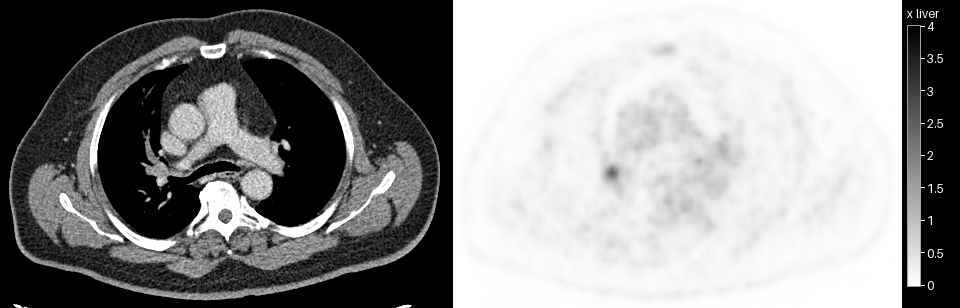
PET/CT with FDG, transverse slice; CT on the left, PET in inverted gray scale on the right.
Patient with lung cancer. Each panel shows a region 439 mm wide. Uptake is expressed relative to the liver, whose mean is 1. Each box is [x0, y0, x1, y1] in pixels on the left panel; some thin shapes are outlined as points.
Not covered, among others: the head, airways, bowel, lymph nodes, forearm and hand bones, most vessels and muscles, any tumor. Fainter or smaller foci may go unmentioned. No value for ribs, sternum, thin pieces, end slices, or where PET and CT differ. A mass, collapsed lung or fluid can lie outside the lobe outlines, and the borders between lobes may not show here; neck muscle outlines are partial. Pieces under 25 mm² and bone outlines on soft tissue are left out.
Thoracic level.
| Structure | Location | Uptake |
|---|---|---|
| left lower lobe | [255, 180, 322, 225] | mean uptake 0.3 times the liver's |
| right lower lobe | [175, 203, 199, 233] | - |
| left upper lobe | [243, 60, 345, 205] | mean uptake 0.2 times the liver's |
| right upper lobe | [98, 66, 199, 237] | mean uptake 0.2 times the liver's |
| aorta | [171, 104, 204, 137] and [240, 169, 271, 199] | mean uptake 0.7 times the liver's |
| pulmonary artery | outline 217,86 230,87 237,125 270,149 279,161 279,168 273,171 263,168 241,156 227,142 217,143 204,156 186,162 189,150 208,129 208,115 201,105 201,95 | mean uptake 0.6 times the liver's |
| left deep back muscles | [232, 229, 267, 254] | mean uptake 0.2 times the liver's |
| right deep back muscles | [189, 232, 224, 259] | mean uptake 0.3 times the liver's |
| left scapula | outline 389,172 392,172 394,177 384,191 373,195 368,203 352,217 328,230 332,224 358,210 | - |
| right scapula | outline 62,193 66,195 77,212 94,222 101,231 116,235 121,239 111,238 99,233 87,220 67,210 60,201 | - |
| sternum | [200, 44, 225, 58] | - |
| vertebrae (parts of two levels) | [214, 183, 230, 188] and [195, 190, 259, 238] | mean uptake 0.6 times the liver's |
| right ribs | outline 111,100 97,140 96,163 92,176 91,146 95,127 101,112 and [187, 203, 207, 235] and outline 109,215 138,237 175,241 164,249 138,245 115,225 | - |
| left ribs | outline 335,103 341,107 350,130 351,145 353,146 351,159 346,148 348,146 346,145 345,133 338,119 and [241, 198, 270, 227] and outline 329,209 331,212 321,225 301,236 288,236 275,229 278,226 304,226 321,217 | - |
There is a focus of increased uptake in the chest, right of the midline, next to the right upper lobe (peak uptake 2.5 times the liver's mean), at [152, 166, 165, 179].